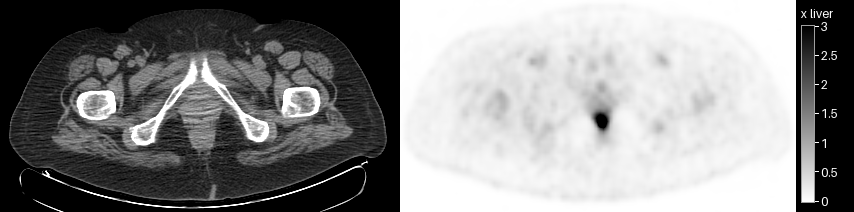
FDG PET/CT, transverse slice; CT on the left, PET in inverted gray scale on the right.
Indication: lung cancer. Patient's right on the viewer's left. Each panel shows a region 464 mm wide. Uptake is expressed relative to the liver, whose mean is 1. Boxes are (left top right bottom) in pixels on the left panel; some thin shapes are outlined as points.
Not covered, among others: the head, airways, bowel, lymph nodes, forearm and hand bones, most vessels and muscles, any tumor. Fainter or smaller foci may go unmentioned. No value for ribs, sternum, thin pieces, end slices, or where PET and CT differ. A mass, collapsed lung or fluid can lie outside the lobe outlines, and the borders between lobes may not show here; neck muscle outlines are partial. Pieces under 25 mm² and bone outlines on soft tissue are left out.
The slice passes through the pelvis.
[{"structure": "left gluteus maximus", "location": "outline 331,115 342,121 345,130 340,137 324,145 270,164 245,165 239,159 243,152 271,146 299,129 322,123", "uptake": "mean uptake 0.2 times the liver's"}, {"structure": "right gluteus maximus", "location": "outline 70,122 99,133 127,151 168,152 176,156 178,161 173,165 148,167 74,150 59,140 60,130", "uptake": "mean uptake 0.2 times the liver's"}, {"structure": "left iliopsoas", "location": "(275 74 289 90)"}, {"structure": "right iliopsoas", "location": "(109 76 121 92)"}, {"structure": "left ischium and pubic bone", "location": "outline 205,58 212,74 224,86 239,109 267,124 268,133 262,141 248,137 234,111 203,81 201,69", "uptake": "mean uptake 0.5 times the liver's"}, {"structure": "right ischium and pubic bone", "location": "outline 193,61 196,68 194,81 182,90 166,110 153,141 145,145 135,143 131,138 132,128 159,113 172,91 185,78", "uptake": "mean uptake 0.6 times the liver's"}, {"structure": "left femur", "location": "(282 87 321 116)", "uptake": "mean uptake 0.5 times the liver's"}, {"structure": "right femur", "location": "(76 90 115 120)", "uptake": "mean uptake 0.6 times the liver's"}]
There is increased uptake at (194 112 208 129) (peak above 3 times the liver's mean, the top of the scale).